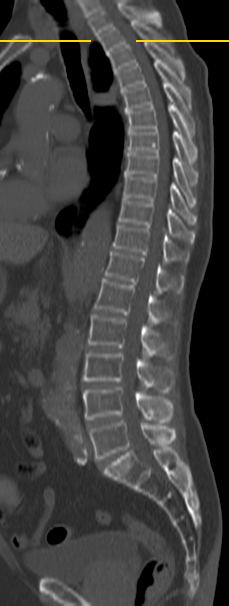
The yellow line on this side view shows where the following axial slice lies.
The line crosses the T2 vertebral body.
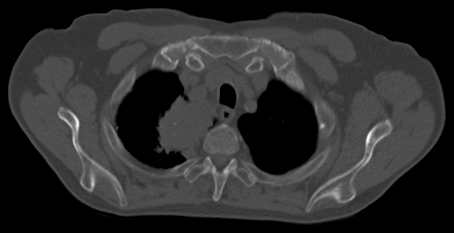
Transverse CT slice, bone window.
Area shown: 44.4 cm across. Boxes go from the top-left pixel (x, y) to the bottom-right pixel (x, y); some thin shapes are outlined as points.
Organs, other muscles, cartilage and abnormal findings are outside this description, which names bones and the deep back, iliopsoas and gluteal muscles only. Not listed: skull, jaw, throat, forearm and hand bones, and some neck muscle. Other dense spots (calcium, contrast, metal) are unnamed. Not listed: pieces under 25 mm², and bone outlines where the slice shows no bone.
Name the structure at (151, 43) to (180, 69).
Right 1st rib.
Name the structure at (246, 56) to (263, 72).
Left clavicle.
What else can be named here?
Right 2nd rib: outline (133, 69) (135, 77) (132, 85) (116, 102) (110, 103) (114, 90)
Right deep back muscles: (181, 177) to (212, 197)
T2 vertebra: (204, 124) to (238, 154) and (213, 173) to (227, 200)
Left 3rd rib: outline (325, 150) (326, 157) (317, 169) (303, 179) (283, 185) (253, 179) (243, 164) (247, 162) (254, 169) (262, 168) (273, 177) (283, 177)
Left 2nd rib: (314, 103) to (333, 135)
Right scapula: outline (60, 108) (71, 111) (78, 118) (80, 147) (116, 179) (124, 204) (103, 178) (91, 191) (81, 184) (82, 162) (73, 146) (69, 126) (58, 115)
Left 1st rib: (273, 43) to (303, 89)
Left deep back muscles: (225, 178) to (253, 202)
Right clavicle: (185, 53) to (203, 70)
Right 3rd rib: outline (105, 121) (112, 127) (119, 143) (123, 146) (123, 156) (138, 169) (128, 165) (117, 156) (105, 134) and (162, 153) to (200, 176)
Part of T3: (185, 157) to (216, 180) and outline (233, 158) (236, 161) (237, 169) (244, 169) (249, 173) (250, 179) (253, 181) (252, 185) (245, 185) (232, 172) (224, 172) (225, 167)
Sternum: (194, 35) to (257, 58)
Left scapula: outline (385, 120) (390, 122) (391, 130) (375, 145) (369, 161) (354, 176) (354, 196) (345, 202) (323, 198) (308, 210) (312, 196) (320, 187) (362, 158) (366, 135)